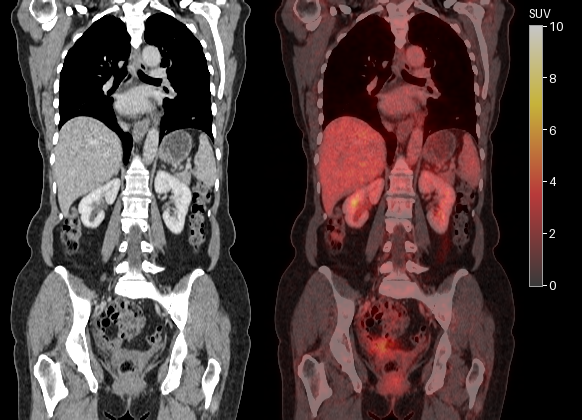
FDG PET/CT, coronal slice; left: CT; right: fused PET/CT.
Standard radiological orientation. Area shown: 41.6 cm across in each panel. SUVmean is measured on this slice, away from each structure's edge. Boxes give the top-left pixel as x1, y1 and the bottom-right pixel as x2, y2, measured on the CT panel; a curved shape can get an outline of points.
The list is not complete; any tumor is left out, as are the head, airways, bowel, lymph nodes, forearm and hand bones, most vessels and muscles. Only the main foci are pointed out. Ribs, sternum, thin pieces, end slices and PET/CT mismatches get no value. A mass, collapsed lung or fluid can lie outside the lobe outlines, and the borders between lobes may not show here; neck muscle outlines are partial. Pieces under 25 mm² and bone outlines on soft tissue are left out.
The plane lies in the middle of the trunk.
Structures:
- Right adrenal gland: x1=115 y1=171 x2=117 y2=175
- Left kidney: x1=154 y1=171 x2=190 y2=233; SUVmean 2.9, similar to the liver
- Right kidney: x1=78 y1=178 x2=119 y2=228; SUVmean 3.2, similar to the liver
- Liver: x1=54 y1=116 x2=122 y2=216; SUVmean 3.2
- Left lower lobe: x1=160 y1=86 x2=211 y2=138; SUVmean 0.7, well below the liver
- Right lower lobe: outline 68,96 85,96 93,99 111,97 110,108 117,128 125,135 126,133 129,135 131,139 131,147 126,160 125,144 118,136 118,133 91,115 74,115 59,128 59,99; SUVmean 0.8, well below the liver
- Right middle lobe: x1=59 y1=86 x2=105 y2=98
- Left upper lobe: x1=144 y1=13 x2=208 y2=87; SUVmean 0.6, well below the liver
- Right upper lobe: x1=59 y1=17 x2=129 y2=93; SUVmean 0.6, well below the liver
- Pancreas: x1=177 y1=171 x2=190 y2=183
- Spleen: x1=193 y1=135 x2=216 y2=185; SUVmean 2.3, below the liver
- Stomach: x1=159 y1=131 x2=191 y2=164; SUVmean 1.8, below the liver
- Left atrium: x1=117 y1=88 x2=148 y2=113; SUVmean 2.4, below the liver
- Aorta: x1=142 y1=127 x2=158 y2=164 and x1=142 y1=47 x2=159 y2=66; SUVmean 2.4, below the liver
- Inferior vena cava: x1=118 y1=122 x2=128 y2=132
- Portal and splenic vein: x1=182 y1=163 x2=190 y2=171 and x1=176 y1=172 x2=180 y2=173
- Pulmonary artery: x1=151 y1=69 x2=164 y2=78 and x1=104 y1=82 x2=112 y2=89; SUVmean 2.2, below the liver
- Left gluteus maximus: x1=220 y1=332 x2=227 y2=359
- Left gluteus medius: x1=190 y1=276 x2=224 y2=357; SUVmean 0.7
- Right gluteus medius: x1=29 y1=272 x2=66 y2=357; SUVmean 0.7
- Right gluteus minimus: outline 69,311 72,318 70,319 70,327 61,348 45,353 55,346 57,339 65,327
- Left psoas: x1=150 y1=199 x2=163 y2=246; SUVmean 0.6
- Left iliacus: x1=175 y1=279 x2=185 y2=290
- Right psoas: x1=103 y1=199 x2=120 y2=260; SUVmean 0.8
- Right iliacus: x1=70 y1=277 x2=92 y2=299; SUVmean 0.5
- Left ilium and ischium: outline 197,268 200,268 203,273 197,277 190,287 187,296 185,323 181,330 185,339 185,357 181,360 181,372 177,385 164,395 161,391 161,384 167,376 172,349 176,337 180,333 180,328 172,320 168,309 174,294 177,296 186,290 188,281; SUVmean 1.1
- Right ilium, acetabulum and ischium: outline 56,266 62,266 75,295 82,300 86,300 89,304 89,314 87,315 83,333 87,347 87,357 89,358 89,368 96,381 95,391 90,389 87,377 79,370 66,348 66,339 74,321 74,306 65,281 55,271; SUVmean 0.9
- Sacrum: x1=115 y1=279 x2=171 y2=306; SUVmean 1.5
- Left clavicle: x1=180 y1=0 x2=192 y2=6
- Right clavicle: x1=76 y1=6 x2=85 y2=12
- Left femur: x1=201 y1=358 x2=219 y2=408; SUVmean 0.7
- Right femur: x1=34 y1=354 x2=67 y2=415; SUVmean 0.8
- Left humerus: x1=214 y1=0 x2=225 y2=6
- Right humerus: x1=29 y1=0 x2=55 y2=23; SUVmean 0.6
- Left scapula: outline 191,2 212,2 219,9 216,29 221,41 224,69 222,93 219,98 220,67 211,26 200,12 190,10; SUVmean 0.9
- Right scapula: x1=42 y1=15 x2=56 y2=31 and x1=66 y1=7 x2=71 y2=16; SUVmean 1.0
- Vertebrae (parts of 11 levels): x1=110 y1=0 x2=124 y2=3 and x1=123 y1=0 x2=150 y2=16 and x1=126 y1=17 x2=143 y2=31 and x1=129 y1=30 x2=141 y2=42 and x1=133 y1=43 x2=138 y2=46 and x1=127 y1=159 x2=147 y2=171 and x1=123 y1=176 x2=150 y2=194 and x1=121 y1=197 x2=149 y2=216 and x1=121 y1=217 x2=146 y2=231 and x1=118 y1=242 x2=126 y2=250 and x1=141 y1=242 x2=150 y2=250 and x1=142 y1=261 x2=161 y2=273 and x1=116 y1=262 x2=143 y2=278; SUVmean 2.1
- Right ribs: x1=92 y1=6 x2=118 y2=21 and x1=121 y1=17 x2=124 y2=20 and x1=74 y1=34 x2=81 y2=40 and x1=62 y1=51 x2=66 y2=57 and x1=57 y1=64 x2=61 y2=72 and x1=54 y1=81 x2=58 y2=93 and x1=54 y1=99 x2=58 y2=108 and x1=55 y1=114 x2=58 y2=125 and x1=53 y1=133 x2=56 y2=143 and x1=50 y1=154 x2=53 y2=164 and x1=53 y1=182 x2=55 y2=192
- Left ribs: outline 154,0 156,0 161,6 169,9 173,13 173,16 171,14 167,14 163,10 160,10 159,8 156,8 155,6 150,6 151,2 153,2 and x1=145 y1=13 x2=149 y2=18 and x1=186 y1=24 x2=195 y2=33 and x1=200 y1=41 x2=205 y2=48 and x1=205 y1=54 x2=210 y2=61 and x1=208 y1=66 x2=213 y2=74 and x1=210 y1=84 x2=213 y2=95 and x1=212 y1=103 x2=216 y2=115 and x1=212 y1=126 x2=214 y2=138 and x1=217 y1=148 x2=219 y2=158 and x1=215 y1=180 x2=217 y2=188 and x1=208 y1=210 x2=209 y2=215
On PET there is increased uptake at x1=87 y1=197 x2=93 y2=205, in or next to the right kidney (peak SUV 5.6 in this picture).
Further areas of uptake in the abdomen or pelvis: x1=117 y1=347 x2=119 y2=350; peak SUV 4.8 in this picture.